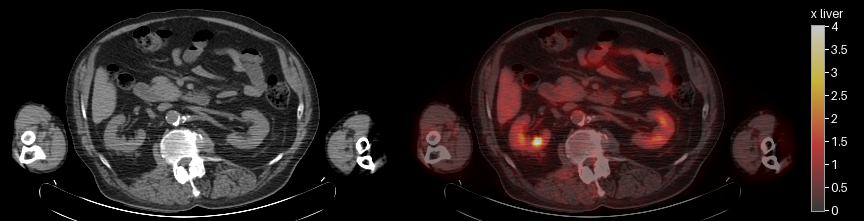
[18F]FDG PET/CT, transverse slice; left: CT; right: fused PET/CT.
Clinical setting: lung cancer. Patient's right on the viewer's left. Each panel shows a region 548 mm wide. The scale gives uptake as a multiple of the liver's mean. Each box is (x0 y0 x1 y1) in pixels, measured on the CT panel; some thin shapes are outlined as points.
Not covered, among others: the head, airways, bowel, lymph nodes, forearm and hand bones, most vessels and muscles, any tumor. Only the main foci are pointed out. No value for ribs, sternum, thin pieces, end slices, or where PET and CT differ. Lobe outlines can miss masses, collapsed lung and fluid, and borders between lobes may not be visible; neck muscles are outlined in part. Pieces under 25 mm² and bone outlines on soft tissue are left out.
Abdominal level.
Left kidney (226 110 269 148): about 1.2 x liver. The right kidney is at (104 114 145 152), about 1.5 x liver. Liver, (92 67 116 123), mean uptake on this slice 1.0 times the whole liver's mean. Pancreas, (152 76 179 100), about 0.7 x liver. The aorta is at (165 111 181 124), about 0.7 x liver. The IVC is at (158 103 169 110). Left paraspinal muscles, (200 164 253 197), about 0.2 x liver. Right paraspinal muscles (132 181 190 203): about 0.4 x liver. The left psoas muscle is at (204 136 211 151). Right psoas muscle: (153 147 166 174). Vertebrae (parts of two levels) at outline 175,130 188,131 200,136 197,135 194,140 196,154 199,157 219,159 204,160 202,162 204,173 200,175 198,167 194,164 190,165 192,161 190,156 181,157 176,162 176,165 182,168 178,172 179,182 174,175 173,164 162,156 160,145 163,138 and (179 166 199 182) and (191 182 198 195). Right rib at (99 155 109 167). Left ribs: (298 105 302 117) and (270 154 282 164).
On PET there is increased uptake at (115 134 118 140) and (127 137 137 146), in or next to the right kidney (highest among them: peak above the display maximum of 4 x liver).